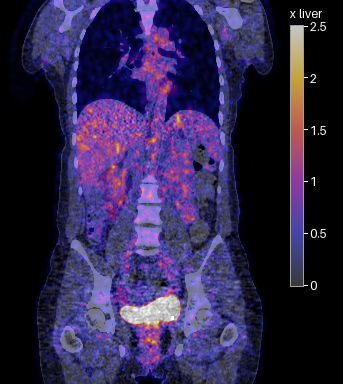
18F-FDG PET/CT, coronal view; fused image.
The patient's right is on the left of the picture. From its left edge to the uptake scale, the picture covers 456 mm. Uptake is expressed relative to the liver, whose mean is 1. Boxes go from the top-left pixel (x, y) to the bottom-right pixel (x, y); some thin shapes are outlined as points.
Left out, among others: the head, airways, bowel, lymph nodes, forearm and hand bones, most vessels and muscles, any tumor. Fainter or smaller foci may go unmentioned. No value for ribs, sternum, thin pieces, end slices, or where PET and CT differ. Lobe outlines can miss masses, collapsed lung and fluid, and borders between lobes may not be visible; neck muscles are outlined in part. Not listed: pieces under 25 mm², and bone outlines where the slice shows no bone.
The plane lies in the middle of the trunk.
Left adrenal gland at (166, 141) to (171, 148). Urinary bladder (145, 305) to (169, 317): peak above 2.5 times the liver's mean, the top of the scale. Right kidney: (108, 170) to (115, 182). The liver is at (76, 100) to (137, 198), here 1.0 times the whole liver's mean. Left lower lobe, (165, 72) to (219, 127), mean uptake 0.3 times the liver's. Right lower lobe, (76, 67) to (145, 113) and (132, 63) to (139, 66), mean uptake 0.3 times the liver's. The right middle lobe is at (78, 59) to (119, 71). Left upper lobe, (154, 0) to (218, 81), mean uptake 0.2 times the liver's. The right upper lobe is at (79, 0) to (140, 59), mean uptake 0.2 times the liver's. The pancreas is at (175, 142) to (194, 151). The spleen is at (176, 110) to (219, 156), mean uptake 0.8 times the liver's. Stomach at (172, 117) to (184, 128). Left atrium at (139, 62) to (158, 75). The aorta is at (151, 91) to (166, 162) and (156, 29) to (168, 43), mean uptake 0.8 times the liver's. The left iliac vein is at (158, 242) to (178, 277), mean uptake 0.7 times the liver's. Right iliac vein: outline (132, 235) (136, 236) (136, 239) (134, 240) (134, 245) (126, 266) (122, 272) (120, 272) (121, 261) (123, 260) (123, 256). The inferior vena cava is at (127, 129) to (139, 162) and (134, 173) to (135, 179), mean uptake 0.9 times the liver's. Pulmonary artery at (162, 43) to (172, 49). Left gluteus maximus (208, 347) to (238, 383): mean uptake 0.2 times the liver's. The right gluteus maximus is at (62, 355) to (83, 383), mean uptake 0.2 times the liver's. Left gluteus medius (207, 245) to (240, 320): mean uptake 0.3 times the liver's. Right gluteus medius, (58, 251) to (84, 326), mean uptake 0.2 times the liver's. Left gluteus minimus at outline (205, 271) (208, 282) (216, 296) (222, 315) (221, 319) (217, 319) (215, 316) (214, 306) (207, 295) (203, 282) (203, 273). The right gluteus minimus is at outline (84, 265) (91, 274) (91, 295) (77, 323) (70, 324) (70, 321) (76, 316) (83, 292), mean uptake 0.4 times the liver's. Left iliopsoas (162, 204) to (208, 273): mean uptake 0.2 times the liver's. Right iliopsoas outline (130, 193) (134, 213) (132, 232) (119, 263) (109, 275) (103, 275) (93, 266) (85, 253) (84, 246) (93, 254) (102, 258) (106, 254) (106, 243) (110, 230): mean uptake 0.3 times the liver's. The left ilium and acetabulum are at outline (215, 236) (219, 236) (222, 242) (216, 246) (206, 259) (200, 273) (202, 292) (210, 303) (209, 311) (201, 313) (197, 317) (200, 321) (200, 329) (193, 330) (186, 336) (184, 333) (184, 314) (186, 313) (188, 297) (186, 274) (194, 273) (201, 266), mean uptake 0.4 times the liver's. Left inferior pubic (ischiopubic) ramus and ischium: (174, 344) to (181, 355). The right ilium and acetabulum are at outline (74, 239) (77, 240) (94, 269) (109, 278) (108, 298) (114, 320) (112, 333) (100, 329) (109, 320) (108, 317) (103, 316) (97, 310) (88, 310) (87, 303) (92, 297) (93, 276) (87, 262) (77, 250) (70, 247), mean uptake 0.4 times the liver's. Right inferior pubic (ischiopubic) ramus and ischium: (119, 344) to (124, 355). Sacrum at (137, 249) to (156, 255). Left femur, (220, 324) to (236, 345) and (197, 309) to (210, 324), mean uptake 0.2 times the liver's. Right femur (60, 325) to (81, 352) and (84, 309) to (103, 329): mean uptake 0.1 times the liver's. Left scapula (216, 6) to (241, 28) and (239, 0) to (251, 2): mean uptake 0.4 times the liver's. Right scapula, outline (54, 0) (62, 0) (62, 5) (68, 10) (81, 7) (72, 16) (67, 30) (59, 30) (65, 13) (55, 5), mean uptake 0.5 times the liver's. Vertebrae (parts of 7 levels) (137, 0) to (156, 9) and (140, 12) to (153, 22) and (143, 22) to (150, 28) and (145, 177) to (155, 181) and (139, 185) to (158, 201) and (135, 205) to (160, 223) and (135, 227) to (160, 245): mean uptake 0.7 times the liver's. The right ribs are at (90, 9) to (98, 18) and (80, 29) to (84, 39) and (74, 48) to (78, 55) and (74, 62) to (77, 69) and (72, 78) to (75, 87) and (73, 94) to (75, 103) and (73, 111) to (75, 122) and (72, 133) to (75, 144) and (74, 160) to (77, 168) and (78, 188) to (80, 194). The left ribs are at (195, 6) to (202, 15) and (208, 26) to (213, 34) and (214, 41) to (217, 49) and (217, 59) to (219, 66) and (219, 76) to (222, 84) and (219, 92) to (222, 103) and (218, 113) to (221, 124) and (220, 133) to (224, 144) and (219, 161) to (222, 170) and (217, 188) to (219, 192).
On PET there is increased uptake at (120, 296) to (179, 324), in or next to the urinary bladder (peak above 2.5 times the liver's mean, the top of the scale). The bladder's area of uptake on PET is larger than its outline on the CT.